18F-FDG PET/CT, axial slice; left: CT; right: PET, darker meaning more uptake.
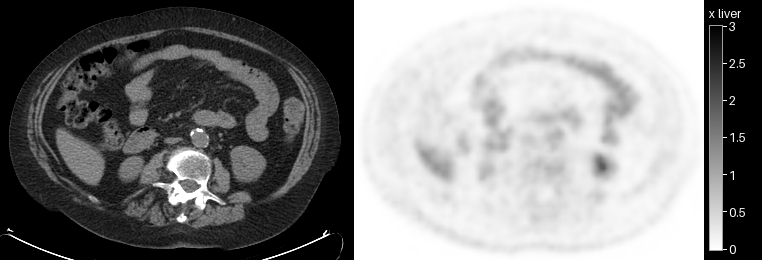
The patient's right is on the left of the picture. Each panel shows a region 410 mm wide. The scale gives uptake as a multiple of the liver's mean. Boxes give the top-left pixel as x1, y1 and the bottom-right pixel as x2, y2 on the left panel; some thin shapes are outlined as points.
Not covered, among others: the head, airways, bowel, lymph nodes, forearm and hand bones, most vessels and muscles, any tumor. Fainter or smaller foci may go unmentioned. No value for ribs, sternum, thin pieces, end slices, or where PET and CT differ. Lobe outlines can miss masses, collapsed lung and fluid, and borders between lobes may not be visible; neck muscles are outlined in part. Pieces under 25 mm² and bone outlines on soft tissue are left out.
Abdomen.
Outlined structures:
- Left kidney: x1=231 y1=146 x2=265 y2=181; about 1.0 x liver
- Right kidney: x1=119 y1=156 x2=143 y2=179
- Liver: x1=55 y1=128 x2=104 y2=185; here 0.8 times the whole liver's mean
- Aorta: x1=191 y1=129 x2=208 y2=146; about 0.8 x liver
- IVC: x1=165 y1=137 x2=178 y2=144
- Left paraspinal muscles: x1=189 y1=205 x2=240 y2=227; about 0.3 x liver
- Right paraspinal muscles: x1=128 y1=193 x2=176 y2=224; about 0.3 x liver
- Left psoas muscle: x1=213 y1=161 x2=228 y2=192; about 0.3 x liver
- Right psoas muscle: x1=140 y1=153 x2=163 y2=183; about 0.4 x liver
- Vertebrae (parts of two levels): outline 185,151 197,152 207,158 210,171 205,186 222,204 209,198 202,207 196,196 183,201 178,192 174,193 171,202 167,191 154,185 171,184 178,179 174,172 174,162 and x1=176 y1=195 x2=182 y2=201 and x1=177 y1=215 x2=185 y2=221; about 0.7 x liver